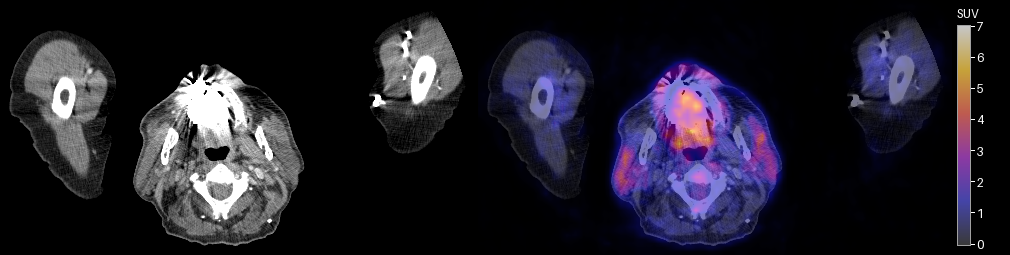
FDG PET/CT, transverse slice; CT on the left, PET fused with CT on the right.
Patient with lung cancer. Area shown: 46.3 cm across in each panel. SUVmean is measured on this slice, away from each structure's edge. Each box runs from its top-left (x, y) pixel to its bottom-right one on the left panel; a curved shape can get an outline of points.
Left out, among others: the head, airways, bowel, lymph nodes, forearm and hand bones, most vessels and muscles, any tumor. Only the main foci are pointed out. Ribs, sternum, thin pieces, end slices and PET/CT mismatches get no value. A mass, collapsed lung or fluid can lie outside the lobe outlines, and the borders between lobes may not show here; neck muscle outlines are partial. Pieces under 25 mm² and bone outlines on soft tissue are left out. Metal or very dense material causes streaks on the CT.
Level of the upper cervical spine.
Anatomy and uptake:
Left humerus: (411, 54) to (435, 102); mean SUV 0.7
Right humerus: (52, 76) to (74, 117); mean SUV 0.9
Cervical vertebra: outline (220, 164) (232, 173) (236, 181) (242, 178) (242, 173) (247, 173) (247, 186) (230, 205) (225, 213) (227, 218) (223, 218) (221, 212) (216, 218) (210, 202) (191, 180) (195, 173) (198, 176) (195, 181) (204, 182) (211, 197) (224, 201) (233, 193) (233, 182) (220, 183) (206, 178); mean SUV 2.2
Increased uptake at the level of the upper neck, over 4 cm in front of the spine, near the midline covers (185, 89) to (236, 151) (SUV up to 5.5 here). Focal uptake at the level of the upper neck, far left of the midline, at (274, 129) to (296, 176): SUV up to 4.3 here. Focal uptake at the level of the upper neck, far right of the midline, at (138, 149) to (153, 189): SUV up to 4.3 here. Focal uptake at the level of the upper neck, over 4 cm in front of the spine, at (203, 65) to (208, 70): SUV up to 3.1 here. There is a focus of increased uptake at the level of the upper neck, over 4 cm in front of the spine, near the midline (SUV up to 3.0 here), at (217, 72) to (234, 77).